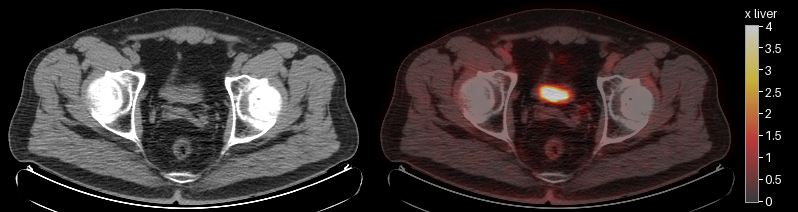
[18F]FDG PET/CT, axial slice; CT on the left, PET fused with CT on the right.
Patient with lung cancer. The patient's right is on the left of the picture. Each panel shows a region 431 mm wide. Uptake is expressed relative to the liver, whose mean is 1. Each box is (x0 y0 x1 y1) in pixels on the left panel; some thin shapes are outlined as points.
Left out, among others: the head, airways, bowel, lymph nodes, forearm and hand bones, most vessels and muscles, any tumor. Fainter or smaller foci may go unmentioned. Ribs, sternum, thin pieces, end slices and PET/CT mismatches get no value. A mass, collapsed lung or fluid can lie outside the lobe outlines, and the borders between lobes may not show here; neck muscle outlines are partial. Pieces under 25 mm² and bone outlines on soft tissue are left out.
Pelvic level.
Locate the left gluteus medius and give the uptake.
At (293 70 329 132); mean uptake 0.2 times the liver's.
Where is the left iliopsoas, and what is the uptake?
At (242 49 288 76); mean uptake 0.3 times the liver's.
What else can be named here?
Right iliopsoas: (86 42 127 69); mean uptake 0.4 times the liver's
Right external iliac or femoral artery: (123 48 131 54)
Right gluteus minimus: (64 81 93 124); mean uptake 0.3 times the liver's
Left external iliac or femoral artery: (238 54 247 62)
Coccyx or lowest sacrum: (166 173 195 182)
Left external iliac or femoral vein: (231 59 241 72)
Right gluteus medius: (34 64 66 123); mean uptake 0.3 times the liver's
Right gluteus maximus: (32 119 157 186); mean uptake 0.2 times the liver's
Right hip bone around the acetabulum: (93 71 144 142); mean uptake 0.3 times the liver's
Right external iliac or femoral vein: (129 53 139 64)
Left gluteus maximus: (203 126 335 187); mean uptake 0.2 times the liver's
Right femur: (86 78 122 115); mean uptake 0.2 times the liver's
Left gluteus minimus: (279 69 303 128); mean uptake 0.3 times the liver's
Left femur: (247 87 282 120); mean uptake 0.1 times the liver's
Urinary bladder: (160 85 200 103); peak above 4 times the liver's mean, the top of the scale
Left ilium and acetabulum: (226 75 278 148); mean uptake 0.2 times the liver's